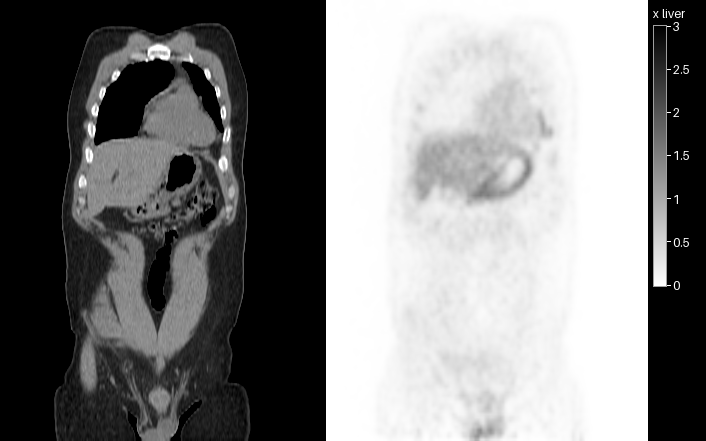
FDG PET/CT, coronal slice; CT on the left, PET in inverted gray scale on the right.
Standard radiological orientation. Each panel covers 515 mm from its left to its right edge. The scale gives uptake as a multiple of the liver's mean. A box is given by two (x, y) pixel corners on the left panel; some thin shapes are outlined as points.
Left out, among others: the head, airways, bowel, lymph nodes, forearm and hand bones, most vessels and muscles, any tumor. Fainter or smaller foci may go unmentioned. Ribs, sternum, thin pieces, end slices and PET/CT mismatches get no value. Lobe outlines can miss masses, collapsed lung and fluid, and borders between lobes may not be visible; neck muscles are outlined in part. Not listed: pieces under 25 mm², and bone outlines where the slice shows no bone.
The plane lies in the front part of the trunk.
Anatomy and uptake:
- Liver: (87, 138)-(186, 215); mean uptake on this slice 0.9 times the whole liver's mean
- Middle lobe of the right lung: (95, 94)-(151, 143); about 0.2 x liver
- Upper lobe of the left lung: outline (184, 63) (187, 63) (188, 66) (197, 66) (204, 75) (205, 80) (210, 84) (210, 87) (213, 88) (222, 130) (219, 127) (216, 116) (213, 115) (212, 118) (208, 112) (201, 94) (195, 93) (193, 81) (187, 69) (184, 68); about 0.3 x liver
- Upper lobe of the right lung: (105, 59)-(173, 99); about 0.2 x liver
- Stomach with its contents: (131, 153)-(200, 218); about 0.7 x liver
- Heart muscle: (184, 113)-(215, 146)
- Left ventricle: (193, 119)-(210, 143); about 0.6 x liver
- Right ventricle: (146, 81)-(199, 146); about 0.6 x liver
- Sternum: (148, 44)-(170, 58)
- Right ribs: (112, 72)-(119, 80) and (100, 88)-(104, 99) and (92, 106)-(97, 115) and (89, 125)-(94, 137) and (86, 147)-(91, 162) and (79, 175)-(85, 184)
- Left ribs: (204, 69)-(210, 77) and (215, 88)-(219, 96) and (221, 106)-(224, 118) and (223, 128)-(229, 140) and (219, 156)-(227, 168)